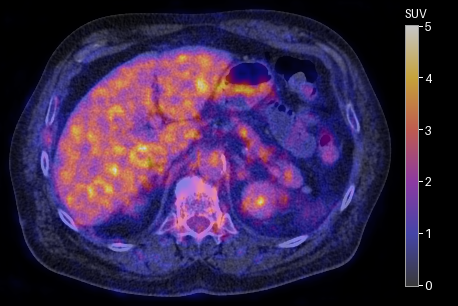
18F-FDG PET/CT, axial view; fused image.
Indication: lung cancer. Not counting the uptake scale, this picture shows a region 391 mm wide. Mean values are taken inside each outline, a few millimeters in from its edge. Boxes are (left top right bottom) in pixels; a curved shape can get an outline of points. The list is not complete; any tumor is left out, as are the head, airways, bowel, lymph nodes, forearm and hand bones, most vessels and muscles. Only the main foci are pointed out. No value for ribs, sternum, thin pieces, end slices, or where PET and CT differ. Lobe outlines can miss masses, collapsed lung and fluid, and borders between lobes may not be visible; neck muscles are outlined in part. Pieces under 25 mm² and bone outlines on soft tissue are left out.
Abdomen.
Anatomy and uptake:
Left adrenal: (234 156 249 179)
Right adrenal: (145 163 169 182)
Left kidney: (241 180 283 218); mean SUV 2.5
Right kidney: (125 197 147 213)
Liver: (53 46 232 224); mean SUV 2.7 away from the focus
Pancreas: outline 231,117 252,128 266,146 269,159 251,152 250,140 227,125 and (276 160 303 187); mean SUV 2.3
Stomach with its contents: (214 60 274 110); mean SUV 2.0; within 1 cm of its outline or inside it: SUV up to 4.2 here
Aorta: (198 153 224 178); mean SUV 2.3
IVC: (150 143 180 162); mean SUV 2.7
Portal or splenic vein: (150 116 161 127) and (265 165 280 176)
Left paraspinal muscles: (205 239 274 272); mean SUV 0.6
Right paraspinal muscles: (122 239 192 272); mean SUV 0.8
Vertebra: (173 176 224 242); mean SUV 2.1
Right ribs: (45 96 56 122) and (41 151 47 175) and (57 208 76 230) and (156 216 173 233) and (108 243 132 250)
Left ribs: (347 103 358 130) and (341 183 354 210) and (224 215 237 233) and (279 234 307 246)
There is a focus of increased uptake over the liver (SUV up to 4.3 here), at (106 186 111 190).